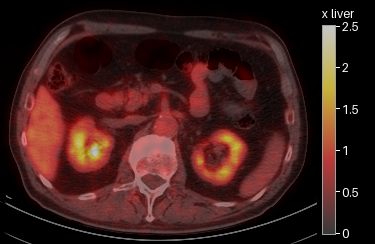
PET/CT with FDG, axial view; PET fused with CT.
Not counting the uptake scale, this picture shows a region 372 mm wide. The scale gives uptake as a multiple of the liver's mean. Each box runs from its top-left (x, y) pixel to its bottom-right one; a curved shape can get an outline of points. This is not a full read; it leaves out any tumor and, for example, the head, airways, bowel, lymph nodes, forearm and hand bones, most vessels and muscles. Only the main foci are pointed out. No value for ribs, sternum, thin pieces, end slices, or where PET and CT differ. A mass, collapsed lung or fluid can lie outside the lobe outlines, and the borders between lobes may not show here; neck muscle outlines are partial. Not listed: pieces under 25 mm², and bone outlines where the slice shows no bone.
Abdomen.
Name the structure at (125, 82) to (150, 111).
Pancreas, mean uptake 0.6 times the liver's.
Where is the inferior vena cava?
At (125, 114) to (143, 124).
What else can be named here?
Left ribs: (286, 111) to (293, 123) and (285, 147) to (291, 161) and (251, 189) to (265, 201) and (214, 203) to (235, 206)
Left kidney: (190, 130) to (246, 184); mean uptake 1.3 times the liver's
Left deep back muscles: (155, 196) to (214, 222); mean uptake 0.4 times the liver's
Right deep back muscles: (76, 194) to (144, 220); mean uptake 0.4 times the liver's
Vertebra: outline (147, 136) (170, 141) (176, 161) (176, 168) (168, 179) (151, 173) (139, 178) (150, 190) (167, 184) (151, 204) (150, 221) (146, 219) (147, 197) (137, 187) (114, 190) (135, 179) (130, 162) (132, 149) (139, 140); mean uptake 0.5 times the liver's
Aorta: (153, 114) to (178, 135); mean uptake 0.8 times the liver's
Liver: (28, 85) to (64, 179); mean uptake on this slice 1.0 times the whole liver's mean
Right ribs: (25, 94) to (33, 109) and (22, 132) to (25, 145) and (40, 176) to (50, 187) and (78, 194) to (95, 199)
Right psoas: (119, 162) to (127, 176)
Spleen: (239, 136) to (284, 197); mean uptake 0.5 times the liver's
Right kidney: (67, 118) to (114, 171); mean uptake 1.3 times the liver's
Left psoas: (178, 168) to (183, 182)
On PET there is increased uptake at (90, 145) to (98, 156), in or next to the right kidney (peak above 2.5 times the liver's mean, the top of the scale).